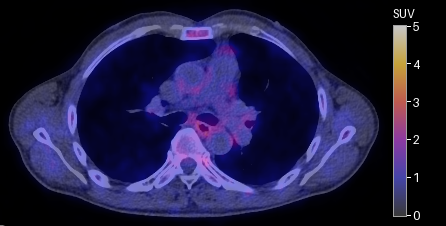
[18F]FDG PET/CT, axial slice; PET fused with CT.
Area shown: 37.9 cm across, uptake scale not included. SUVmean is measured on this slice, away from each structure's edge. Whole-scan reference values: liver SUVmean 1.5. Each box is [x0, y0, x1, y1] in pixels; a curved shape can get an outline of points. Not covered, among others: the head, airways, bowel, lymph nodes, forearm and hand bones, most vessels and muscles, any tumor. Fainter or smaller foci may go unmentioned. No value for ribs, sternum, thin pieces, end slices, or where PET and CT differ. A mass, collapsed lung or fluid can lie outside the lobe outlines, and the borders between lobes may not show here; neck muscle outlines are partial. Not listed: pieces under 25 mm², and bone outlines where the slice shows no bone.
The slice passes through the chest.
Structures:
- Left lower lobe: [216, 144, 295, 184]; SUVmean about 0.5, well below the liver
- Right lower lobe: outline 171,127 178,129 170,139 164,161 152,174 139,180 123,181 109,177 103,170 132,158; SUVmean about 0.6, well below the liver
- Left upper lobe: [231, 35, 318, 160]; SUVmean about 0.4, well below the liver
- Right upper lobe: [77, 35, 213, 169]; SUVmean about 0.4, well below the liver
- Aorta: [174, 62, 202, 92] and [206, 127, 232, 154]; SUVmean about 1.0, below the liver
- Pulmonary artery: outline 216,58 235,61 236,69 225,100 235,108 249,130 245,141 239,141 231,134 210,101 185,104 186,99 202,87 208,67; SUVmean about 1.1, below the liver
- Left deep back muscles: [194, 182, 230, 203]; SUVmean about 0.7
- Right deep back muscles: [154, 181, 184, 201]; SUVmean about 0.7
- Left scapula: outline 348,125 355,129 352,136 337,146 322,165 303,182 305,175 320,162 337,141 341,131
- Right scapula: outline 39,127 45,130 51,142 69,165 82,175 84,181 68,168 54,149 34,136 34,131
- Sternum: [180, 26, 214, 39]
- Vertebrae (parts of two levels): [173, 128, 204, 152] and [156, 155, 184, 187] and [194, 156, 213, 183] and [180, 175, 198, 187]
- Right ribs: outline 136,30 138,35 131,35 129,40 123,41 112,50 109,50 88,73 87,77 83,78 89,65 106,48 and [68, 105, 76, 134] and [74, 144, 85, 164] and outline 168,154 171,156 172,163 152,187 147,191 128,187 155,173 164,164 and [89, 170, 110, 187]
- Left ribs: [253, 27, 293, 57] and [317, 88, 326, 120] and [307, 138, 319, 161] and outline 207,153 210,161 221,172 250,188 249,191 225,188 222,181 206,166 203,158 and [274, 170, 298, 189]